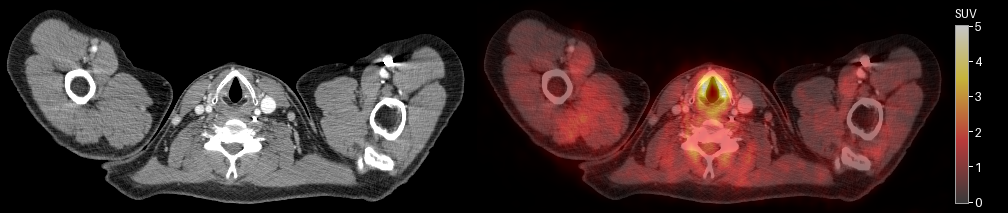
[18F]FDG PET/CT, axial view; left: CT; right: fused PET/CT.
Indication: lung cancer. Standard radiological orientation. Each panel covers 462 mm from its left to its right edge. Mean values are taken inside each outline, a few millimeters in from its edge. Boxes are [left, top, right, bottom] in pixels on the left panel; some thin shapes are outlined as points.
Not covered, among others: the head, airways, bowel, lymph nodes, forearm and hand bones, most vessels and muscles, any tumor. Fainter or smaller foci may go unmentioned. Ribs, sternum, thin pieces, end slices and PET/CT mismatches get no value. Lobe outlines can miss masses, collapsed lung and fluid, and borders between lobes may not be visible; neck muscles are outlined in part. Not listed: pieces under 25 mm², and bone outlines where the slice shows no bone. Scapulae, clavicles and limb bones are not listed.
Level of the middle cervical spine.
| Structure | Location | Uptake |
|---|---|---|
| left deep back muscles (part) | [240, 155, 267, 177] | SUVmean 1.7 |
| right deep back muscles (part) | [194, 155, 222, 174] | SUVmean 1.4 |
| cervical vertebrae (parts of two levels) | [229, 120, 242, 125] and outline 214,124 232,130 253,129 250,136 254,140 263,138 259,141 259,151 244,152 236,158 236,177 233,172 226,176 231,163 222,151 204,148 211,138 203,133 216,135 212,128 | - |
Focal uptake in the middle of the neck, near the midline, in front of the spine, at [221, 75, 252, 116]: peak above SUV 5, the top of the scale.